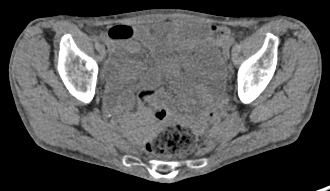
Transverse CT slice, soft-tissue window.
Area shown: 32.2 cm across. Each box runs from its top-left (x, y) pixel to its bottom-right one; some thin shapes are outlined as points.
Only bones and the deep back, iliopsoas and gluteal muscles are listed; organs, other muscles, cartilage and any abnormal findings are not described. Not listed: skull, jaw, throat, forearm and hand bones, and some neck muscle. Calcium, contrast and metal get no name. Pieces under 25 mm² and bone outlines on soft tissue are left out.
Pelvis.
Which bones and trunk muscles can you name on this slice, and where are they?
Left ilium: (237, 34) to (278, 102). Right ilium at (57, 34) to (98, 102). Sacrum: (123, 156) to (179, 178) and (185, 159) to (205, 167). Left gluteus maximus: outline (300, 103) (301, 119) (289, 133) (224, 161) (217, 159) (217, 151) (223, 145) (282, 116). Right gluteus maximus: outline (26, 103) (62, 125) (109, 143) (118, 151) (121, 164) (110, 164) (92, 153) (42, 138) (29, 121). Left gluteus medius: outline (302, 43) (309, 43) (315, 53) (306, 96) (289, 109) (267, 118) (254, 119) (253, 111) (257, 106) (293, 78) (297, 69) (297, 50). The right gluteus medius is at outline (22, 42) (27, 42) (30, 48) (33, 75) (55, 99) (60, 110) (75, 114) (75, 122) (42, 112) (23, 98) (14, 70) (14, 53). The left gluteus minimus is at outline (287, 40) (296, 43) (289, 76) (267, 98) (260, 98) (279, 69) (283, 45). Right gluteus minimus at outline (39, 39) (44, 42) (53, 73) (72, 98) (57, 95) (37, 73) (33, 51). The left iliopsoas is at outline (274, 19) (286, 23) (284, 30) (268, 33) (252, 55) (233, 61) (233, 46). The right iliopsoas is at (54, 22) to (99, 56).